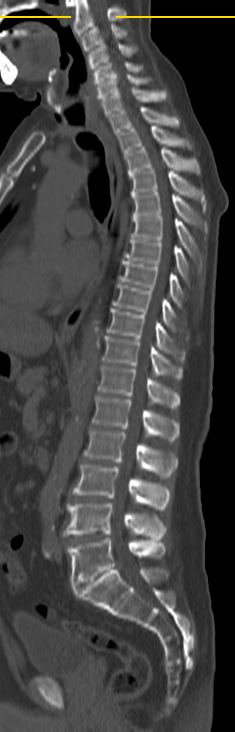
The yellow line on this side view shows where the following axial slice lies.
The line runs through the body of C2.
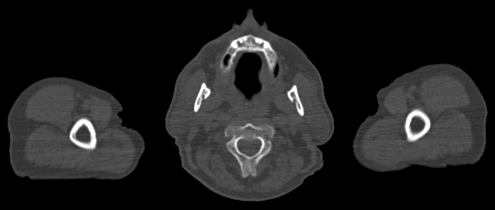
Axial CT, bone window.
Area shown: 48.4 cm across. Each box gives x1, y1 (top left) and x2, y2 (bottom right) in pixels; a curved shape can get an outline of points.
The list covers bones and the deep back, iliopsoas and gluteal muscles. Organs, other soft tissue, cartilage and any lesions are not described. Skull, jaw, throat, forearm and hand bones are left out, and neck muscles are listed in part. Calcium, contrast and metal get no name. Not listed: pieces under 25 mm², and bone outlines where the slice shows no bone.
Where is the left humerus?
At x1=404 y1=109 x2=429 y2=142.
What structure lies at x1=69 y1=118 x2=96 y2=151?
Right humerus.
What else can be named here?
C2: x1=223 y1=123 x2=274 y2=178